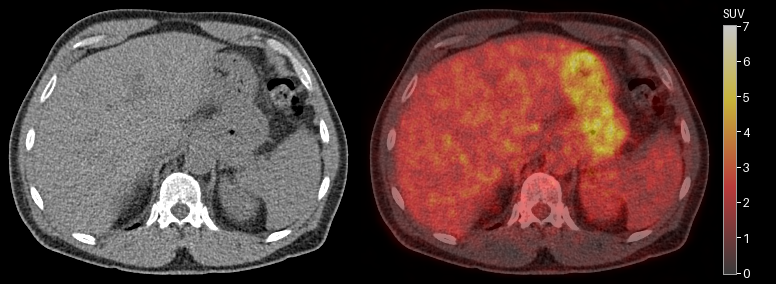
FDG PET/CT, axial view; CT on the left, PET fused with CT on the right.
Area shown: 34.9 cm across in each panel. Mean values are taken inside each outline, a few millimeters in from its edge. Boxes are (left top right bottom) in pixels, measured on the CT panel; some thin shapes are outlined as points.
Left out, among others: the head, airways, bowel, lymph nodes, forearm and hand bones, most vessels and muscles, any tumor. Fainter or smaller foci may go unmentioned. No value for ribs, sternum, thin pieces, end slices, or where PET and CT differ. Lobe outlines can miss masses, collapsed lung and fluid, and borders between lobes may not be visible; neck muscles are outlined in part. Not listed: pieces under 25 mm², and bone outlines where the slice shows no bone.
Abdominal level.
Structures:
Right adrenal gland: (136 165 151 182)
Left kidney: (221 183 255 219); SUVmean 2.3, similar to the liver
Liver: (33 31 222 233); SUVmean 2.5
Spleen: (236 129 320 228); SUVmean 1.9, below the liver
Stomach: (198 52 268 167); SUVmean 3.9; within 1 cm of its outline or inside it: peak SUV 5.9 in this picture
Aorta: (184 148 214 174); SUVmean 2.3, similar to the liver
Inferior vena cava: (153 145 166 154)
Left deep back muscles: (186 229 259 262); SUVmean 0.7
Right deep back muscles: (109 228 175 261); SUVmean 0.7
Vertebra: (158 172 200 227); SUVmean 1.9
Right ribs: (41 74 55 99) and (27 128 34 148) and (30 186 42 208) and (147 205 158 224) and (72 234 94 244)
Left ribs: (303 72 311 87) and (320 120 328 141) and (320 177 328 197) and (201 207 217 230) and (267 229 289 241)